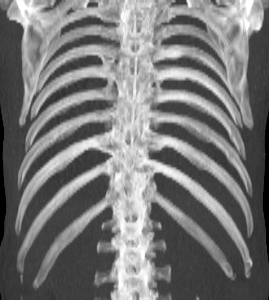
CT, coronal projection of the back half of the rib cage (maximum intensity).
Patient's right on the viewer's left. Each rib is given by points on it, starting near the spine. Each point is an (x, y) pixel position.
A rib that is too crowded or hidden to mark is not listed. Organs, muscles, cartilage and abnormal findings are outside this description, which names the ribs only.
Right 3rd rib: (107, 4)
Right 4th rib: (107, 16) (66, 21)
Right 5th rib: (107, 33) (86, 30) (65, 38)
Right 6th rib: (106, 50) (85, 50) (64, 59)
Right 7th rib: (105, 69) (84, 72) (63, 80)
Right 8th rib: (104, 93) (83, 95) (62, 105)
Right 9th rib: (103, 115) (82, 120) (60, 132)
Right 10th rib: (101, 141) (80, 147) (59, 162)
Right 11th rib: (100, 169) (80, 181) (59, 198)
Right 12th rib: (101, 205) (81, 222) (62, 240)
Left 3rd rib: (165, 3)
Left 4th rib: (165, 14) (186, 10)
Left 5th rib: (165, 32) (186, 29) (206, 38)
Left 6th rib: (164, 52) (185, 50) (206, 59)
Left 7th rib: (163, 73) (184, 73) (205, 80)
Left 8th rib: (163, 94) (184, 96) (204, 105)
Left 9th rib: (161, 117) (182, 120) (202, 131)
Left 10th rib: (160, 138) (180, 146) (200, 160)
Left 11th rib: (159, 167) (180, 177) (201, 194)
Left 12th rib: (159, 199) (181, 218) (203, 237)